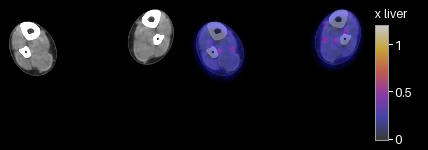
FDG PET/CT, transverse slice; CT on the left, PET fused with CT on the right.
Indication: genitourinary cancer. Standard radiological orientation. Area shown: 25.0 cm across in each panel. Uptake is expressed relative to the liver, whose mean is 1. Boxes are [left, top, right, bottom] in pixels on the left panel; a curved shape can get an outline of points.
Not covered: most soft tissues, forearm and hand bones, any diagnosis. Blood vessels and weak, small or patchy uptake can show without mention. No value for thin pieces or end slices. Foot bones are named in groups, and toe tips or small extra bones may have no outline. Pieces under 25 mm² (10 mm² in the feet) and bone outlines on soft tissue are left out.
The slice passes through the lower legs.
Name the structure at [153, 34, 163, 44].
Left fibula.
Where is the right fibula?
At [20, 46, 30, 57].
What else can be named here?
Right tibia: [20, 22, 39, 40]; mean uptake 0.1 times the liver's
Left tibia: [142, 9, 160, 28]; mean uptake 0.1 times the liver's